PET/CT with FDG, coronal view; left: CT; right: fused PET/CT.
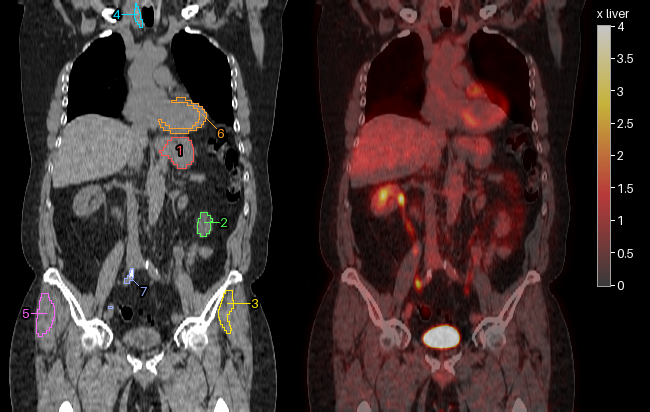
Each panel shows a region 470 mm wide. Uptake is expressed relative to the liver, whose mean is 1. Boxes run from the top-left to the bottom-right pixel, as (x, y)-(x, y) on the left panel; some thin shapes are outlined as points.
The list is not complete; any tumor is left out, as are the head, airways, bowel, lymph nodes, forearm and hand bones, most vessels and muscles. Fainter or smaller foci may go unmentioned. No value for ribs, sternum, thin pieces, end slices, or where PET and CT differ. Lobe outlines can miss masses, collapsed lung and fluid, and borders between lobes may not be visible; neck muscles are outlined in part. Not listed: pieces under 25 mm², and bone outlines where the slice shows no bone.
The plane lies in the middle of the trunk.
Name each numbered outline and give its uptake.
1: stomach with its contents, about 0.8 x liver
2: left kidney
3: left gluteus minimus, about 0.3 x liver
4: right lobe of the thyroid
5: right gluteus medius, about 0.4 x liver
6: heart muscle
7: right iliac or femoral artery
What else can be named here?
Left adrenal: (173, 178)-(185, 186)
Right adrenal: (124, 172)-(131, 174)
Bladder: (124, 328)-(159, 349); peak above the display maximum of 4 x liver
Right kidney: (73, 184)-(104, 217); about 1.6 x liver
Liver: (53, 112)-(134, 186) and (143, 140)-(147, 146); here 1.0 times the whole liver's mean
Middle lobe of the right lung: (67, 81)-(126, 118); about 0.3 x liver
Upper lobe of the left lung: (173, 31)-(232, 124); about 0.2 x liver
Upper lobe of the right lung: (70, 34)-(123, 83); about 0.2 x liver
Pancreas: (190, 175)-(204, 183)
Left lobe of the thyroid: (154, 0)-(160, 24)
Right atrium: (124, 94)-(156, 127); about 0.6 x liver
Left ventricle: (157, 103)-(198, 127); about 1.1 x liver
Aorta: (129, 47)-(166, 105) and (149, 175)-(166, 224); about 0.8 x liver
Left iliac artery: (146, 259)-(159, 280)
Left external iliac or femoral vein: (171, 312)-(181, 324)
Left common iliac vein: (136, 259)-(143, 267)
Right iliac vein: (103, 309)-(112, 320)
Right common iliac vein: (126, 256)-(135, 267)
IVC: (127, 187)-(139, 255) and (127, 125)-(147, 168); about 0.8 x liver
Pulmonary artery: (153, 69)-(170, 86); about 0.8 x liver
Left gluteus medius: (230, 290)-(245, 327); about 0.3 x liver
Right gluteus minimus: (51, 287)-(68, 327); about 0.4 x liver
Left iliopsoas muscle: (176, 275)-(225, 317) and (206, 340)-(220, 380); about 0.3 x liver
Right iliopsoas muscle: outline (116, 247) (120, 247) (120, 258) (112, 286) (101, 303) (99, 317) (94, 317) (93, 320) (90, 320) (89, 317) (86, 317) (75, 297) (72, 296) (67, 284) (71, 284) (80, 293) (95, 293) (103, 265) and (67, 346)-(82, 380); about 0.5 x liver
Left iliac bone and acetabulum: outline (230, 272) (237, 272) (240, 275) (240, 280) (237, 280) (236, 283) (227, 284) (210, 324) (207, 327) (200, 327) (196, 333) (193, 333) (188, 340) (188, 345) (176, 345) (174, 337) (183, 321) (186, 318) (199, 318) (203, 314) (208, 303) (226, 283); about 0.4 x liver
Left pubis: (146, 353)-(162, 374)
Right iliac bone and acetabulum: outline (48, 268) (56, 268) (60, 280) (76, 300) (86, 321) (98, 318) (103, 325) (109, 328) (112, 334) (112, 342) (109, 345) (99, 345) (93, 336) (86, 333) (79, 324) (76, 324) (72, 317) (68, 300) (60, 287) (56, 283) (48, 283) (47, 280) (44, 280) (44, 275); about 0.5 x liver
Right pubis: (127, 356)-(141, 370)
Left clavicle: (182, 6)-(196, 18)
Right clavicle: (102, 9)-(117, 21); about 0.4 x liver
Left femur: (187, 331)-(207, 349) and (214, 400)-(227, 411); about 0.2 x liver
Right femur: (82, 331)-(97, 349) and (59, 403)-(72, 411)
Right ribs: (100, 31)-(110, 36) and (83, 44)-(89, 52) and (67, 62)-(71, 68) and (62, 75)-(67, 83) and (63, 87)-(67, 93) and (63, 97)-(67, 105) and (61, 115)-(66, 124) and (56, 137)-(60, 146) and (49, 162)-(52, 171) and (47, 200)-(49, 205)
Left ribs: (186, 28)-(199, 33) and (210, 37)-(217, 46) and (227, 56)-(233, 61) and (231, 69)-(236, 74) and (231, 81)-(236, 90) and (233, 100)-(236, 108) and (234, 119)-(239, 130) and (239, 144)-(243, 152) and (244, 172)-(248, 180) and (244, 203)-(248, 214)
On PET there is increased uptake at (81, 187)-(90, 205) and (100, 194)-(106, 205), in or next to the right kidney (brightest of these: peak above the display maximum of 4 x liver).
Further areas of uptake in the abdomen or pelvis: (118, 278)-(123, 286); up to 3.2 x liver.